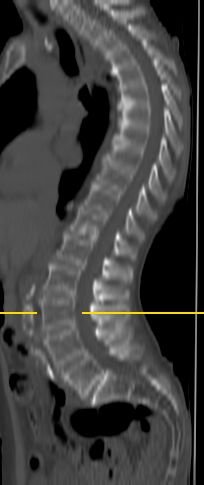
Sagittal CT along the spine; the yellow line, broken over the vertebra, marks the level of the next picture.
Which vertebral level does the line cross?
Level: L3.
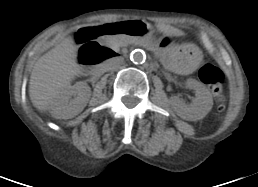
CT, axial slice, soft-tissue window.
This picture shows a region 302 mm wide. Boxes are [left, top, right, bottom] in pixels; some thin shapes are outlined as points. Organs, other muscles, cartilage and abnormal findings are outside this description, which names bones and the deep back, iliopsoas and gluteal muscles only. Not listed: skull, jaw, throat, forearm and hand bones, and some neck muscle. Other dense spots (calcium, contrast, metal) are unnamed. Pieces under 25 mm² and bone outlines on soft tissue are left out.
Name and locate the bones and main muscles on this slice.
| Structure | Location |
|---|---|
| part of L2 | [115, 111, 123, 116] |
| L3 | outline 128,68 144,73 148,84 147,100 167,114 150,109 136,113 131,124 130,141 125,143 124,113 110,107 93,109 113,98 117,75 |
| right rib 11 | [22, 85, 24, 99] |
| right rib 12 | [49, 123, 57, 129] |
| left paraspinal muscles | [134, 116, 179, 154] |
| right paraspinal muscles | [73, 115, 121, 156] |
| left psoas muscle | [153, 78, 168, 105] |
| right psoas muscle | [91, 79, 104, 103] |